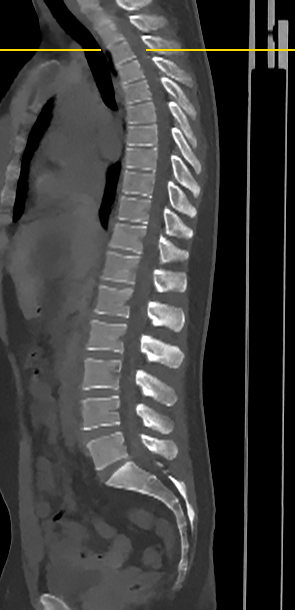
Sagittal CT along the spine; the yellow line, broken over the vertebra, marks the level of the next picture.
The slice is at T3.
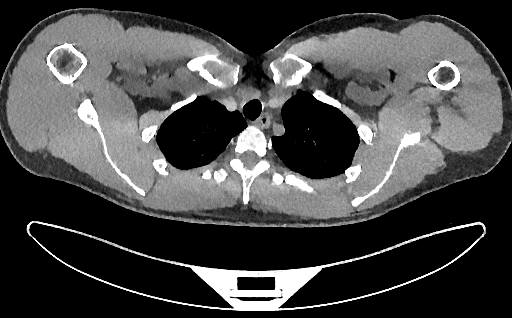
Transverse CT slice, soft-tissue window.
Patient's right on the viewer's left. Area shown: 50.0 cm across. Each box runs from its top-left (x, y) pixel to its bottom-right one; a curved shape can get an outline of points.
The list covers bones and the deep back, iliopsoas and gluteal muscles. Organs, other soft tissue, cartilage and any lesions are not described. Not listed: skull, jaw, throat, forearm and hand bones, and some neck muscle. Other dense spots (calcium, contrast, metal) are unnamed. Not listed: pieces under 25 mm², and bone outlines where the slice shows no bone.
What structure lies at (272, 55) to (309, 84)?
Left clavicle.
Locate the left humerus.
At (428, 59) to (460, 89).
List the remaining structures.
T3 vertebra: (235, 128) to (266, 155) and outline (232, 164) (238, 165) (247, 174) (252, 173) (256, 168) (268, 165) (249, 184) (248, 201) (246, 203) (242, 201) (244, 200) (242, 173) (238, 172)
Part of T4: (213, 168) to (228, 181) and (270, 173) to (283, 186) and (232, 159) to (241, 166) and (256, 162) to (268, 167)
Right clavicle: (190, 55) to (238, 86)
Left 4th rib: (285, 174) to (316, 192)
Right deep back muscles: (208, 174) to (240, 201)
Right 2nd rib: (141, 126) to (156, 141)
Left 1st rib: (312, 89) to (340, 107)
Left scapula: outline (407, 135) (420, 136) (418, 143) (402, 150) (393, 164) (389, 177) (380, 189) (355, 206) (353, 202) (356, 199) (364, 198) (382, 183)
Left deep back muscles: (252, 176) to (285, 204)
Right 4th rib: (196, 169) to (211, 178)
Right scapula: outline (85, 102) (97, 117) (110, 159) (135, 187) (143, 191) (142, 195) (116, 172) (107, 158) (100, 136) (81, 121) (78, 109)
Left 2nd rib: (358, 125) to (371, 142)
Right 1st rib: (171, 94) to (196, 110)
Right 3rd rib: (152, 160) to (165, 175)
Right humerus: (47, 44) to (85, 83)
Left 3rd rib: (346, 165) to (360, 181)